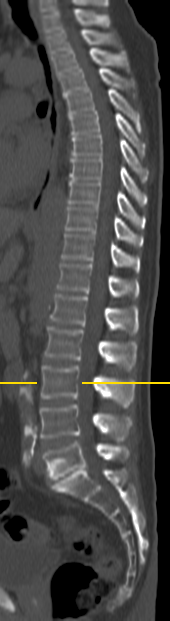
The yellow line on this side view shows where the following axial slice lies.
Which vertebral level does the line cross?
The line runs through the body of L3.
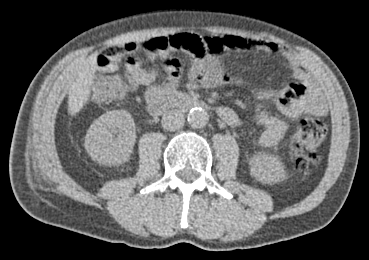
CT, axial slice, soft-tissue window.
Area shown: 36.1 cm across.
Body composition at L3:
Visceral fat: 138 cm²
Skeletal muscle: 163 cm², mean density 29 HU
Subcutaneous fat: 122 cm²